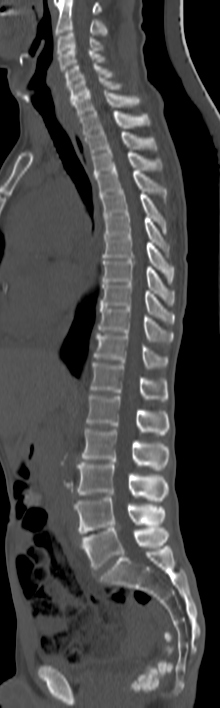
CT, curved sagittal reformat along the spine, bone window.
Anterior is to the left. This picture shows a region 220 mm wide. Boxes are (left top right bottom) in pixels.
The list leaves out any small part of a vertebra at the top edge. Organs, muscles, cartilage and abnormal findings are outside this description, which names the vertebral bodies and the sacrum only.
The vertebral bodies shown are:
- C2: (56 0 72 35) (only partly shown)
- C3: (57 35 74 50)
- C4: (59 51 74 65)
- C5: (65 69 80 81)
- C6: (70 82 88 97)
- C7: (73 97 92 112)
- T1: (83 114 100 132)
- T2: (87 133 108 149)
- T3: (93 153 113 170)
- T4: (98 173 119 193)
- T5: (102 193 127 214)
- T6: (106 216 130 236)
- T7: (106 240 131 257)
- T8: (106 261 133 281)
- T9: (104 285 131 305)
- T10: (101 309 130 331)
- T11: (98 336 127 359)
- T12: (92 363 124 390)
- L1: (89 396 119 422)
- L2: (84 429 116 458)
- L3: (78 463 113 494)
- L4: (76 498 114 532)
- L5: (83 530 121 566)
- Sacrum and coccyx: (101 546 198 692)